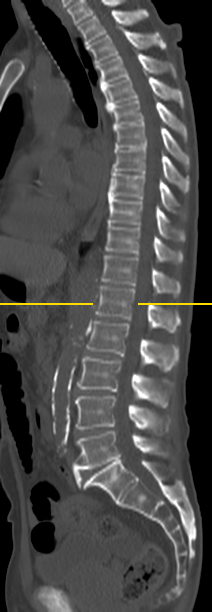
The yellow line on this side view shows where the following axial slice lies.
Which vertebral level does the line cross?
Level: L1.
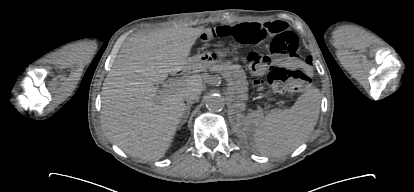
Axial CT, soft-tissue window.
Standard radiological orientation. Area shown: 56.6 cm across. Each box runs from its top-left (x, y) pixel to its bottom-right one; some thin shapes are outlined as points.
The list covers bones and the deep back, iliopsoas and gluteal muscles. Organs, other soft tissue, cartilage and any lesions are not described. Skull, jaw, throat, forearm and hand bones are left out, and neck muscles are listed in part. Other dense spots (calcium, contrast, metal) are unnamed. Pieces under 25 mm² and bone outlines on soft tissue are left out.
L1 vertebra: (193, 114) to (231, 156). Left 9th rib: (316, 60) to (322, 73). Left 10th rib at (322, 97) to (325, 110). Left 11th rib at (293, 144) to (306, 155). Left 12th rib at (252, 155) to (267, 161). The right 9th rib is at (106, 61) to (108, 69). The right 10th rib is at (96, 95) to (100, 109). The right 11th rib is at (113, 145) to (125, 156). Right 12th rib: (154, 160) to (169, 165). Left humerus at (369, 55) to (399, 98). Right humerus at (23, 76) to (48, 112). The left deep back muscles are at (217, 152) to (256, 173). Right deep back muscles at (170, 156) to (209, 174).